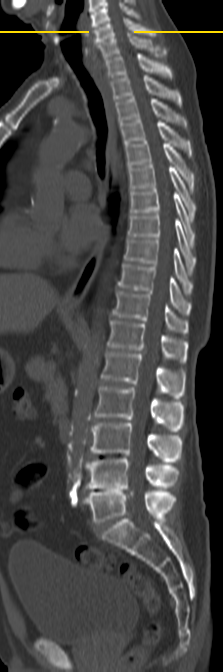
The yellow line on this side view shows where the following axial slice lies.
The line runs through the body of C6.
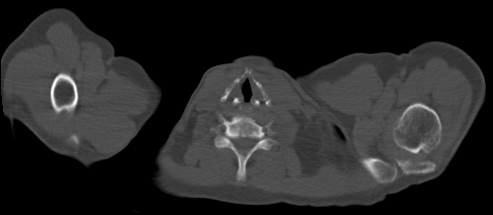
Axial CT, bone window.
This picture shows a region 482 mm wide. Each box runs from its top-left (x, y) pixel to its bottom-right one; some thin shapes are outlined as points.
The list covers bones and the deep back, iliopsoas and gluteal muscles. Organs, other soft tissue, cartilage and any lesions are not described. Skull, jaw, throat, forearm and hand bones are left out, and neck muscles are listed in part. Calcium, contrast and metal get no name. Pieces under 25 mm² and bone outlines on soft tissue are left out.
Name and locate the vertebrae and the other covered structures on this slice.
Labeled structures:
C6 vertebra: (218, 114) to (274, 137) and outline (221, 145) (233, 146) (238, 154) (243, 155) (255, 146) (268, 148) (257, 148) (251, 152) (245, 162) (245, 176) (243, 179) (238, 179) (237, 154) (230, 147) (217, 147) and (211, 128) to (219, 133)
Part of C7: (255, 138) to (276, 147) and (214, 135) to (233, 145)
Left clavicle: (360, 157) to (396, 182)
Left humerus: (393, 102) to (441, 155)
Right humerus: (50, 72) to (78, 117)
Left scapula: (395, 154) to (434, 174)
Right scapula: (69, 135) to (78, 143)
Left deep back muscles (part): (249, 154) to (279, 182)
Right deep back muscles (part): (203, 152) to (233, 177)